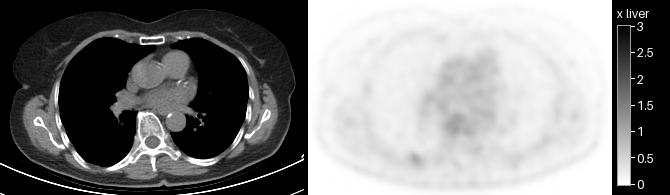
[18F]FDG PET/CT, axial slice; CT on the left, PET in inverted gray scale on the right.
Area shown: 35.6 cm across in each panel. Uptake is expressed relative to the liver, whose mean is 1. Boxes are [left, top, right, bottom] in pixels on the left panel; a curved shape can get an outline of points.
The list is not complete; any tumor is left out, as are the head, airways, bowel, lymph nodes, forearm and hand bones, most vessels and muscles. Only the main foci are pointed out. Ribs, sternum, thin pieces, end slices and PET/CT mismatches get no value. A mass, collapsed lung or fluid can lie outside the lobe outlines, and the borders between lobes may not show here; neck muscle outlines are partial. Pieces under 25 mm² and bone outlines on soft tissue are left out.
The slice passes through the chest.
Left lower lobe, [171, 107, 244, 158], mean uptake 0.3 times the liver's. Right lower lobe [70, 112, 134, 165]: mean uptake 0.3 times the liver's. Right middle lobe at [96, 107, 109, 117]. Left upper lobe [174, 38, 248, 110]: mean uptake 0.2 times the liver's. Right upper lobe, [59, 38, 154, 137], mean uptake 0.2 times the liver's. The left atrium is at [148, 91, 181, 109], mean uptake 0.7 times the liver's. Aorta, [133, 64, 163, 87] and [166, 112, 186, 132], mean uptake 0.7 times the liver's. Junction of the right ventricular outflow tract and the main pulmonary artery: [162, 53, 187, 77]. Pulmonary artery: [116, 98, 135, 111]. Left deep back muscles, [157, 156, 187, 172], mean uptake 0.3 times the liver's. Right deep back muscles [128, 157, 150, 174]: mean uptake 0.3 times the liver's. Left scapula: [245, 110, 270, 138]. Right scapula at [34, 117, 64, 148]. Sternum: [139, 36, 164, 44]. Vertebrae (parts of two levels) [131, 112, 178, 162] and [150, 155, 154, 170]: mean uptake 1.0 times the liver's. Right ribs: [55, 86, 58, 105] and [56, 116, 61, 129] and [62, 134, 68, 145] and [107, 141, 136, 170] and [74, 152, 87, 168]. Left ribs: [240, 59, 248, 73] and [249, 89, 253, 100] and [246, 108, 250, 121] and [232, 130, 242, 148] and [187, 158, 214, 164].